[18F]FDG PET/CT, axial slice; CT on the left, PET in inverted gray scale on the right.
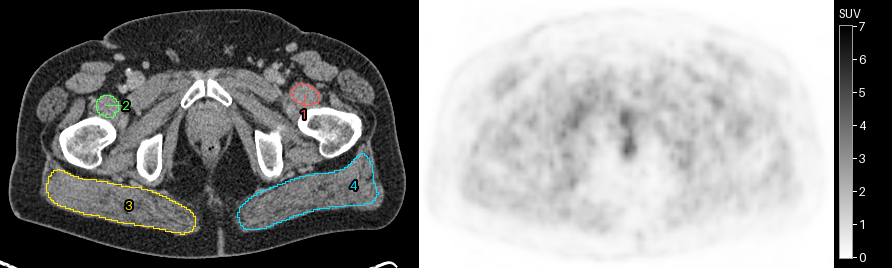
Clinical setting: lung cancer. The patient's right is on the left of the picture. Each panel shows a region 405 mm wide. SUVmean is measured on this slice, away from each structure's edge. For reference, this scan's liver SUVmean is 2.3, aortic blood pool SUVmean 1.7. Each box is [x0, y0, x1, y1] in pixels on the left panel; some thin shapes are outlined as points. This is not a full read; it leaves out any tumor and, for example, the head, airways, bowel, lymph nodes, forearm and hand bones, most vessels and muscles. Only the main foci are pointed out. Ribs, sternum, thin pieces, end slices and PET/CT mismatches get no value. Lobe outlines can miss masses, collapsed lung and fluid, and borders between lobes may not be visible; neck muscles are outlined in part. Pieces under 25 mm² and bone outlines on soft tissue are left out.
Pelvic level.
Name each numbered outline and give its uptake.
1: left iliopsoas, SUVmean about 1.6
2: right iliopsoas, SUVmean about 1.4
3: right gluteus maximus, SUVmean about 1.3
4: left gluteus maximus, SUVmean about 1.1
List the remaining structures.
Left ischium: [254, 130, 283, 177]; SUVmean about 1.9
Left pubic body: [208, 78, 230, 106]; SUVmean about 1.7
Right ischium: [137, 135, 161, 180]; SUVmean about 1.9
Right pubic bone: [180, 79, 204, 108]; SUVmean about 1.8
Left femur: [298, 108, 360, 157]; SUVmean about 1.4
Right femur: [60, 117, 115, 168]; SUVmean about 1.5